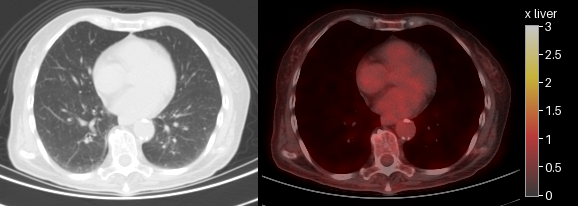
PET/CT with FDG, axial slice (lung window); CT on the left, PET fused with CT on the right.
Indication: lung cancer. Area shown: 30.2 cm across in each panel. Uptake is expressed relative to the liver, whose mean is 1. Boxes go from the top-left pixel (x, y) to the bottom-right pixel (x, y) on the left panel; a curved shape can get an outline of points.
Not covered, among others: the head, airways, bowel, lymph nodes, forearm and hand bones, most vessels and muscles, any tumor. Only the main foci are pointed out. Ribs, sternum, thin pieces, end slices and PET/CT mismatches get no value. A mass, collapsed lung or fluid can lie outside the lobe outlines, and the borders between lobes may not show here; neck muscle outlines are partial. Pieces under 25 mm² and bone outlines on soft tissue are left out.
Chest.
Left lower lobe, (141, 89) to (221, 167), mean uptake 0.3 times the liver's. Right lower lobe (34, 90) to (117, 172): mean uptake 0.3 times the liver's. Right middle lobe, (35, 21) to (129, 98), mean uptake 0.2 times the liver's. Left upper lobe, (134, 26) to (218, 101), mean uptake 0.1 times the liver's. Myocardium at (138, 55) to (175, 95). The left atrium is at (113, 85) to (160, 116), mean uptake 0.8 times the liver's. Right atrium (92, 58) to (124, 94): mean uptake 0.7 times the liver's. The left ventricle is at (134, 69) to (165, 91). Right ventricle, (116, 41) to (156, 70), mean uptake 0.6 times the liver's. Aorta (134, 121) to (153, 139): mean uptake 0.7 times the liver's. Left deep back muscles: (130, 174) to (157, 187). The right deep back muscles are at (97, 175) to (122, 188). Right scapula at (22, 152) to (33, 158). The sternum is at (115, 20) to (142, 29). Vertebrae (parts of two levels) (101, 130) to (150, 179) and (124, 185) to (127, 190): mean uptake 0.7 times the liver's. Right ribs: (46, 29) to (63, 48) and (31, 69) to (37, 85) and (28, 96) to (32, 109) and (29, 116) to (34, 132) and (38, 141) to (49, 163) and (70, 174) to (91, 179). The left ribs are at (194, 38) to (207, 54) and (217, 73) to (222, 85) and (223, 97) to (227, 108) and (217, 113) to (222, 126) and (204, 135) to (214, 154) and (161, 168) to (186, 174).